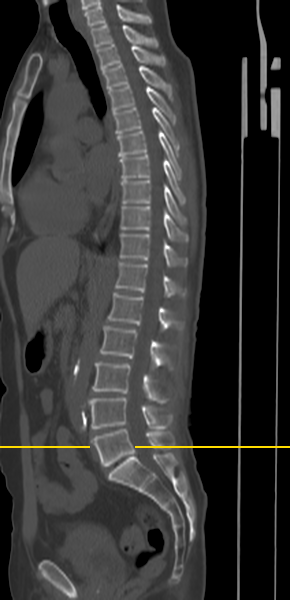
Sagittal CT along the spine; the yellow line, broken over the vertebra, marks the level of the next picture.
The line runs through the body of L5.
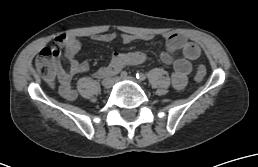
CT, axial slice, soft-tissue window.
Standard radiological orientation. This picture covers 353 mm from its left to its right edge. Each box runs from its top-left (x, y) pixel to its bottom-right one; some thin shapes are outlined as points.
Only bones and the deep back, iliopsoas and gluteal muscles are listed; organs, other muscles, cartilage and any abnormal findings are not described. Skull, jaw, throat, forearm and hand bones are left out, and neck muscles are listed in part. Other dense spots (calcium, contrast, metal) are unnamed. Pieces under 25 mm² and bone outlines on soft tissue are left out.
[{"structure": "L5", "location": "(100, 80) to (147, 111) and outline (141, 112) (146, 113) (151, 121) (139, 123) (133, 129) (131, 137) (129, 137) (128, 130) (124, 125) (109, 124) (115, 114) (118, 114) (126, 123) (131, 123) (140, 117)"}, {"structure": "left iliac bone", "location": "outline (216, 68) (223, 71) (222, 83) (208, 90) (187, 108) (171, 134) (166, 128) (168, 111) (191, 101) (208, 84)"}, {"structure": "right iliac bone", "location": "outline (31, 82) (36, 82) (53, 103) (71, 112) (87, 116) (93, 127) (92, 137) (88, 138) (67, 114) (32, 98) (28, 91)"}, {"structure": "sacrum", "location": "(93, 116) to (99, 122) and (158, 112) to (164, 117)"}, {"structure": "left paraspinal muscles", "location": "(137, 124) to (165, 144)"}, {"structure": "right paraspinal muscles", "location": "(96, 124) to (126, 146)"}, {"structure": "left gluteus medius", "location": "outline (213, 88) (218, 88) (218, 94) (210, 106) (193, 120) (179, 126) (179, 122) (189, 108)"}, {"structure": "right gluteus medius", "location": "outline (38, 103) (45, 104) (67, 116) (79, 131) (72, 131) (56, 120) (43, 115) (37, 108)"}, {"structure": "left psoas muscle", "location": "(147, 69) to (169, 92)"}, {"structure": "left iliacus muscle", "location": "(172, 90) to (197, 104)"}, {"structure": "right psoas muscle", "location": "(77, 78) to (99, 98)"}, {"structure": "right iliacus muscle", "location": "(52, 99) to (81, 112)"}]